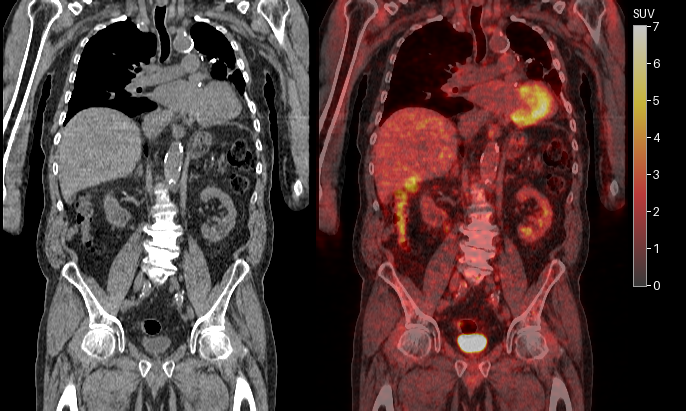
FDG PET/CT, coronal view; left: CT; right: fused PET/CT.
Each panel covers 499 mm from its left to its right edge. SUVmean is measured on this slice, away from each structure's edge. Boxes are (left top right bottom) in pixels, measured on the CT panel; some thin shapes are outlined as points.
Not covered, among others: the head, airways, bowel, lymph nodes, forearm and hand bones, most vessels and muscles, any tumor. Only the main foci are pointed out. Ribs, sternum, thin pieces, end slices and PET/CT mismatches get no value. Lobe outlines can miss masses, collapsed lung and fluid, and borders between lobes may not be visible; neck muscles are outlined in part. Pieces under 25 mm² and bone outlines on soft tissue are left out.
The plane lies in the middle of the trunk.
[{"structure": "left adrenal gland", "location": "(190 171 198 177)"}, {"structure": "right adrenal gland", "location": "(134 163 142 175)"}, {"structure": "urinary bladder", "location": "(142 336 170 354)", "uptake": "peak above SUV 7, the top of the scale"}, {"structure": "left kidney", "location": "(200 186 235 241)", "uptake": "SUVmean 2.6"}, {"structure": "right kidney", "location": "(103 191 126 226)", "uptake": "SUVmean 1.9"}, {"structure": "liver", "location": "(58 109 140 200)", "uptake": "SUVmean 2.3 outside the focus"}, {"structure": "right lower lobe", "location": "(63 73 156 125) and (144 146 146 153)", "uptake": "SUVmean 0.5"}, {"structure": "right middle lobe", "location": "(112 79 128 87)"}, {"structure": "left upper lobe", "location": "(190 23 243 93)", "uptake": "SUVmean 0.5"}, {"structure": "right upper lobe", "location": "(77 21 156 82)", "uptake": "SUVmean 0.5"}, {"structure": "pancreas", "location": "(216 158 225 170)"}, {"structure": "stomach", "location": "(190 131 211 157)", "uptake": "SUVmean 1.8"}, {"structure": "left thyroid lobe", "location": "(168 0 174 18)"}, {"structure": "myocardium", "location": "outline 211,81 229,84 240,105 240,110 235,117 226,123 202,127 193,121 193,116 200,120 213,120 230,112 229,98 222,89 219,87 204,89 205,84", "uptake": "SUVmean 3.4"}, {"structure": "left atrium", "location": "(155 79 201 113)", "uptake": "SUVmean 1.7"}, {"structure": "left ventricle", "location": "(194 88 229 119)", "uptake": "SUVmean 3.9"}, {"structure": "aorta", "location": "(164 141 182 189) and (173 36 190 52)", "uptake": "SUVmean 1.7"}, {"structure": "left iliac artery", "location": "(176 293 182 307) and (181 313 184 318)"}, {"structure": "right iliac artery", "location": "(130 287 148 305)"}, {"structure": "left iliac vein", "location": "(169 276 179 290) and (185 304 193 318)"}, {"structure": "right iliac vein", "location": "(133 270 142 290) and (121 298 129 312)", "uptake": "SUVmean 1.7"}, {"structure": "inferior vena cava", "location": "(141 111 170 138)", "uptake": "SUVmean 1.5"}, {"structure": "portal and splenic vein", "location": "(204 163 205 168)"}, {"structure": "pulmonary artery", "location": "outline 186,54 194,54 196,56 198,65 194,70 182,70 177,76 162,82 148,83 147,85 139,83 141,79 154,75 157,69 180,66 183,56", "uptake": "SUVmean 1.5"}, {"structure": "left gluteus medius", "location": "(242 276 260 335)", "uptake": "SUVmean 1.1"}, {"structure": "right gluteus medius", "location": "(47 289 67 341)", "uptake": "SUVmean 0.9"}, {"structure": "left gluteus minimus", "location": "(229 287 246 337)", "uptake": "SUVmean 0.9"}, {"structure": "right gluteus minimus", "location": "(68 283 83 327)", "uptake": "SUVmean 1.1"}, {"structure": "left iliopsoas", "location": "(183 238 231 314) and (227 368 232 376)", "uptake": "SUVmean 1.2"}, {"structure": "right iliopsoas", "location": "outline 135,229 139,229 140,254 135,263 135,269 128,288 121,297 115,311 110,314 105,311 99,300 83,281 82,274 93,278 101,287 106,287 110,268 122,246 and (79 362 86 371)", "uptake": "SUVmean 1.3"}, {"structure": "left ilium and acetabulum", "location": "outline 236,259 243,259 248,265 248,271 236,283 229,295 223,315 224,327 221,331 211,331 199,341 197,339 194,352 190,352 192,328 197,319 209,311 227,286", "uptake": "SUVmean 1.4"}, {"structure": "left pubic bone", "location": "(162 360 173 376)", "uptake": "SUVmean 1.7"}, {"structure": "right ilium and acetabulum", "location": "outline 69,261 75,263 82,281 102,309 119,321 123,330 123,342 125,343 121,352 117,341 112,341 112,338 107,333 93,331 89,326 89,312 82,293 62,273 63,266", "uptake": "SUVmean 1.4"}, {"structure": "right pubic bone", "location": "(139 360 150 376)", "uptake": "SUVmean 1.4"}, {"structure": "left clavicle", "location": "(226 0 236 1)"}, {"structure": "right clavicle", "location": "(80 0 90 3)"}, {"structure": "left femur", "location": "(199 330 232 359) and (233 375 255 410)", "uptake": "SUVmean 0.7"}, {"structure": "right femur", "location": "(81 328 114 356) and (56 383 76 410)", "uptake": "SUVmean 0.8"}, {"structure": "left humerus", "location": "(257 0 288 44) and (294 180 301 194)", "uptake": "SUVmean 0.6"}, {"structure": "right humerus", "location": "outline 31,0 58,0 61,12 48,26 28,95 14,131 6,160 4,160 2,122 15,91 29,38 30,19 27,11", "uptake": "SUVmean 0.8"}, {"structure": "left scapula", "location": "(237 0 248 12)", "uptake": "SUVmean 0.9"}, {"structure": "right scapula", "location": "(68 0 81 14)", "uptake": "SUVmean 1.1"}, {"structure": "vertebrae (parts of five levels)", "location": "(155 190 171 205) and (152 210 179 228) and (150 231 180 249) and (148 248 178 269) and (145 268 172 282)", "uptake": "SUVmean 1.8"}, {"structure": "right ribs", "location": "(110 17 126 22) and (94 24 105 31) and (80 38 87 46) and (74 54 79 63) and (69 73 74 82) and (65 92 70 102) and (59 113 64 125) and (54 133 59 144) and (52 161 56 174) and (57 199 62 209)"}, {"structure": "left ribs", "location": "(194 17 208 22) and (216 26 226 33) and (230 41 237 50) and (237 60 243 68) and (243 73 248 82) and (247 101 254 113) and (254 120 259 130) and (256 141 260 149) and (256 161 260 172) and (250 191 256 202)"}]
On PET there is increased uptake at (206 229 212 230), in or next to the left kidney (peak SUV 4.1 in this picture).
Focal uptake over the liver, at (89 176 99 190): peak SUV 5.3 in this picture.
There is also increased uptake at (83 221 87 234), (82 193 88 207) and (81 212 85 219) (highest among them: peak SUV 5.4 in this picture), outside the named organs.